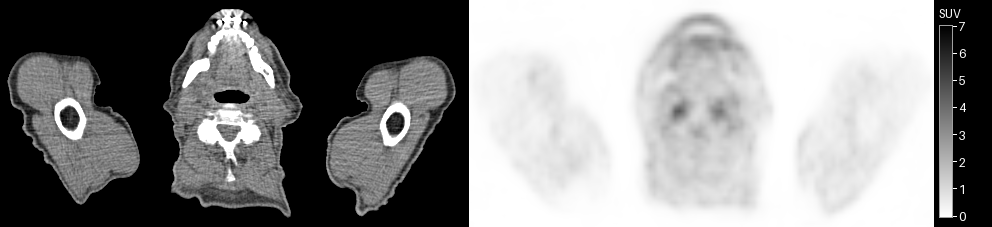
PET/CT with FDG, transverse slice; CT on the left, PET in inverted gray scale on the right.
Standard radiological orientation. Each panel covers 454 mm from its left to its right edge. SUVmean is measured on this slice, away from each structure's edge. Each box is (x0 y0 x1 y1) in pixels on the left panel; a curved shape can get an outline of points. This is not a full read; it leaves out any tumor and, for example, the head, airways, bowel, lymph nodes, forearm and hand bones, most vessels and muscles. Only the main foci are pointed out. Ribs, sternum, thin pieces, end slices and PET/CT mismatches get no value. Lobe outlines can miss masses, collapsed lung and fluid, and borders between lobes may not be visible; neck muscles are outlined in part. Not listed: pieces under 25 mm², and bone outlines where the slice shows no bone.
Level of the middle cervical spine.
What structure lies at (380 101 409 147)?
Left humerus, mean SUV 0.4.
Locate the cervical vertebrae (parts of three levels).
At (197 110 258 138) and (242 132 259 143) and (200 136 238 161) and (227 170 233 180).
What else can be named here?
Right humerus: (54 97 85 140); mean SUV 0.5
Right paraspinal muscles (part): (202 162 216 175)
Left paraspinal muscles (part): (240 167 250 178)
A focus of increased uptake lies at the level of the middle of the neck, right of the midline, next to the spine, at (203 103 216 118); SUV up to 4.5 here. There is a focus of increased uptake at the level of the middle of the neck, left of the midline, next to the spine (SUV up to 3.7 here), at (244 108 254 116). A focus of increased uptake lies at the level of the middle of the neck, over 4 cm in front of the spine, near the midline, at (226 40 240 44); SUV up to 3.2 here. Uptake next to a vertebra can come from degenerative change or muscle, though infection, inflammation or a tumor can look alike.